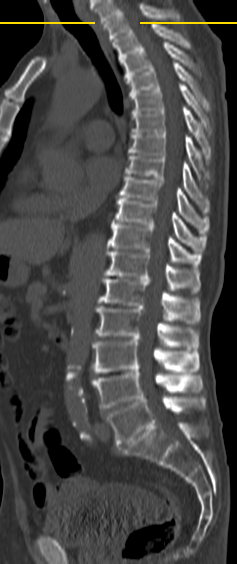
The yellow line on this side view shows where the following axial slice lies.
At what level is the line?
The line crosses the T1 vertebral body.
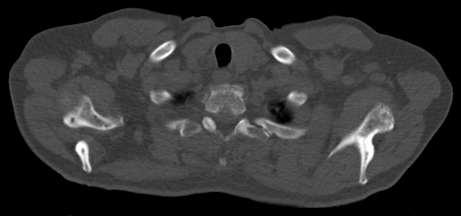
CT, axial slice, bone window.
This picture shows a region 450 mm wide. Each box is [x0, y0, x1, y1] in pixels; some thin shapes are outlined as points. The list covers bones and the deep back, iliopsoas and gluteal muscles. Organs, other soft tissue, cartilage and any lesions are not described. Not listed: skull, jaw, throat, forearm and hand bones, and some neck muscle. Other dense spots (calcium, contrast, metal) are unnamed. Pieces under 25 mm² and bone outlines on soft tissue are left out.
Labeled structures:
- T1 vertebra: [205, 89, 246, 114] and [220, 157, 226, 164] and [205, 125, 213, 131]
- Part of T2: [234, 118, 269, 141] and [180, 122, 200, 136] and [202, 117, 215, 128]
- Left 1st rib: [287, 92, 306, 105]
- Left 2nd rib: [254, 118, 304, 137]
- Right 1st rib: [151, 91, 170, 104]
- Right 2nd rib: [167, 118, 189, 128]
- Left clavicle: [270, 46, 296, 65]
- Right clavicle: [149, 40, 176, 63]
- Right humerus: [61, 92, 74, 109]
- Left scapula: outline 377,103 389,108 393,126 372,138 374,154 366,168 367,180 360,183 360,158 353,146 329,157 329,154 346,129 358,125
- Right scapula: [63, 94, 122, 133] and [75, 136, 91, 171]
- Left deep back muscles: [230, 138, 267, 168]
- Right deep back muscles: [184, 132, 216, 161]